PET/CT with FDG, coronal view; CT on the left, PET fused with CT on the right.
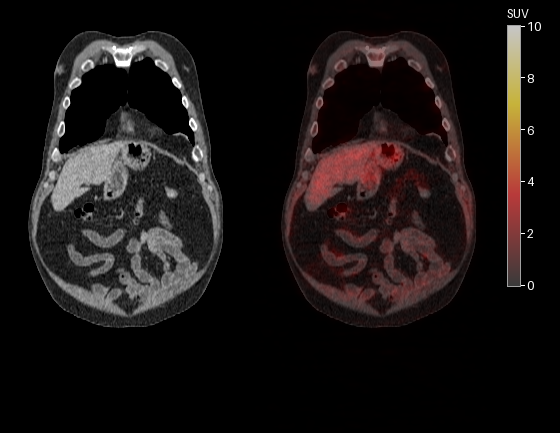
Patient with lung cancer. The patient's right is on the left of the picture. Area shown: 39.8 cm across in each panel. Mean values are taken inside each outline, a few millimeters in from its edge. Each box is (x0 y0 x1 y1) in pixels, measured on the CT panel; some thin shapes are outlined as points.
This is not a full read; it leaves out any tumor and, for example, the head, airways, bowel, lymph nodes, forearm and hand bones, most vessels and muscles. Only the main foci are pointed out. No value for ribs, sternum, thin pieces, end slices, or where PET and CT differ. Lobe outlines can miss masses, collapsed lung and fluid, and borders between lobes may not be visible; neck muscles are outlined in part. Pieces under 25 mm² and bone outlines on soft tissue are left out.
The plane lies in the front part of the trunk.
Liver (51 141 128 209): mean SUV 2.1. Middle lobe of the right lung, (59 103 122 151), mean SUV 0.2, well below the liver. Upper lobe of the left lung, (128 60 192 141), mean SUV 0.2, well below the liver. Upper lobe of the right lung, (71 67 126 104), mean SUV 0.2, well below the liver. Stomach with its contents (104 141 150 200): mean SUV 1.9, similar to the liver. Right ventricle at (125 120 136 132). The sternum is at (113 47 131 65). Right ribs: (82 62 87 68) and (70 79 80 87) and (63 97 70 108) and (57 122 64 136). Left ribs at (171 79 180 87) and (181 97 187 108) and (189 120 196 130) and (192 146 201 160).